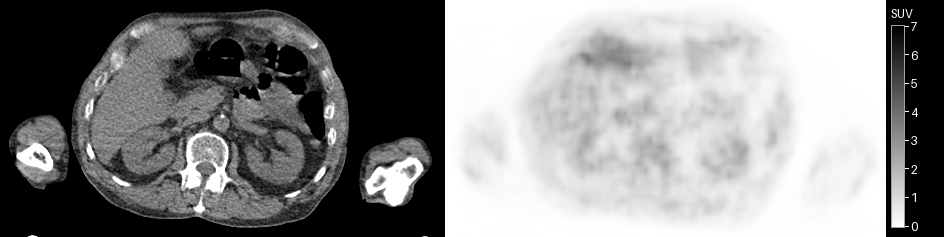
PET/CT with FDG, transverse slice; CT on the left, PET in inverted gray scale on the right.
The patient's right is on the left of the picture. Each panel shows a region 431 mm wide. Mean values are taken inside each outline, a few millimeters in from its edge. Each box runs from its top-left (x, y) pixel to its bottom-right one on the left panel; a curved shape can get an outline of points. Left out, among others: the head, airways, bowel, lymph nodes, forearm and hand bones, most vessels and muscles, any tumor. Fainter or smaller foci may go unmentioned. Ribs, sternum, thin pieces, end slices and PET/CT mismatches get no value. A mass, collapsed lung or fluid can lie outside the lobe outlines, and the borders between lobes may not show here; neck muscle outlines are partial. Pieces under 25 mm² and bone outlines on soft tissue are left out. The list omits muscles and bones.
Abdomen.
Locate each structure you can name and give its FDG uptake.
Outlined structures:
Gallbladder: (160, 61) to (170, 77)
Left kidney: (246, 130) to (304, 183); SUVmean 1.7
Right kidney: (121, 127) to (174, 172); SUVmean 1.8
Liver: (91, 30) to (188, 163) and (194, 27) to (216, 35); SUVmean 1.7
Pancreas: (183, 87) to (219, 109); SUVmean 1.5
Stomach: (245, 36) to (253, 41)
Aorta: (214, 115) to (228, 131)
Inferior vena cava: (186, 110) to (208, 123)